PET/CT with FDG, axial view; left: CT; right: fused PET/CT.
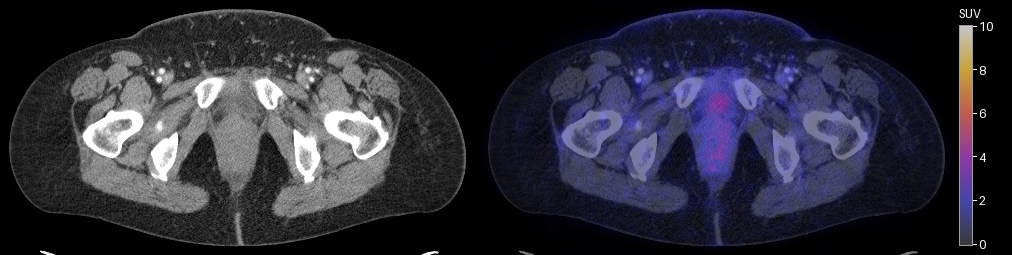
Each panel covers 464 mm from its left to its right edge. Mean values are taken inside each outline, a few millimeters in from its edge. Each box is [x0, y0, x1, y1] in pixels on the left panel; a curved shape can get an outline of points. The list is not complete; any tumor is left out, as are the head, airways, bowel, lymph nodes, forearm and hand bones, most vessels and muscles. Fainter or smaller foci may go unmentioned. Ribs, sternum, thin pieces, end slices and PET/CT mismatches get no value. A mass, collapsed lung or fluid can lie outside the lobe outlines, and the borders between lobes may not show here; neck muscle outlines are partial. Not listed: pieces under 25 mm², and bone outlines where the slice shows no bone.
The slice passes through the pelvis.
Bladder [219, 92, 258, 116]: SUV up to 4.0 here. Left femoral vein at [298, 73, 304, 81]. The right femoral vein is at [165, 76, 171, 81]. Left gluteus maximus [278, 159, 384, 216]: mean SUV 0.8. Right gluteus maximus [82, 156, 204, 210]: mean SUV 0.7. The left iliopsoas muscle is at [321, 76, 351, 106], mean SUV 0.9. Right iliopsoas muscle [122, 77, 149, 104]: mean SUV 1.0. Left ischium, [293, 130, 320, 183], mean SUV 1.1. The left pubis is at [250, 77, 281, 109], mean SUV 1.4. The right ischium is at [151, 133, 177, 180], mean SUV 1.0. The right pubis is at [195, 77, 226, 107], mean SUV 1.4. Left femur [323, 110, 387, 159]: mean SUV 0.8. The right femur is at [84, 109, 143, 157], mean SUV 0.9.